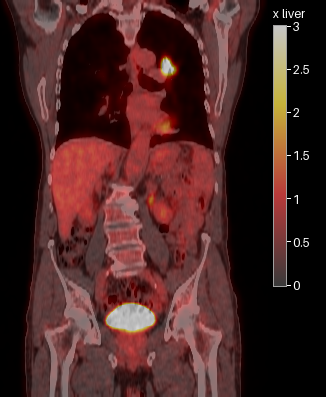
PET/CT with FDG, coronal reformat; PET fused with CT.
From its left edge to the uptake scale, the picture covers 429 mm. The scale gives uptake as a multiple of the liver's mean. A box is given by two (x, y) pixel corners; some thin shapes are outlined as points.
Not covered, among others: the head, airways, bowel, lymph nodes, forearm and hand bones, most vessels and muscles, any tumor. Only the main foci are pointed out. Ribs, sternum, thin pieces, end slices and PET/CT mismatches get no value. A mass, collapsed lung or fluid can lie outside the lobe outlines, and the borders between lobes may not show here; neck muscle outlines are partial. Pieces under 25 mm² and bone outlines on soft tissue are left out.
The plane lies in the middle of the trunk.
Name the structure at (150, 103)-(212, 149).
Left lower lobe, mean uptake 0.3 times the liver's.
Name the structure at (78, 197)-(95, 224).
Right kidney.
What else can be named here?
Pulmonary artery: (150, 69)-(163, 80)
Left kidney: (154, 200)-(172, 221)
Right gluteus medius: (32, 250)-(51, 333); mean uptake 0.3 times the liver's
Right humerus: (34, 0)-(61, 27); mean uptake 0.2 times the liver's
Right ribs: (93, 3)-(105, 15) and (109, 9)-(117, 18) and (72, 25)-(79, 33) and (63, 41)-(66, 49) and (58, 56)-(62, 65) and (56, 69)-(60, 80) and (56, 84)-(59, 93) and (56, 100)-(59, 112) and (55, 122)-(58, 133) and (51, 147)-(53, 158) and (48, 175)-(50, 183) and (50, 203)-(52, 212)
Left adrenal gland: (147, 166)-(153, 177)
Left iliopsoas: (165, 256)-(200, 290); mean uptake 0.4 times the liver's
Left gluteus minimus: (197, 275)-(214, 324); mean uptake 0.4 times the liver's
Left inferior pubic (ischiopubic) ramus: (146, 350)-(154, 365)
Aorta: (127, 128)-(150, 180) and (138, 53)-(155, 68); mean uptake 0.8 times the liver's
Left psoas: (140, 203)-(167, 271); mean uptake 0.3 times the liver's
Left femur: (174, 313)-(220, 396); mean uptake 0.4 times the liver's
Sacrum: (117, 272)-(136, 274)
Right clavicle: (77, 6)-(85, 12)
Right femur: (45, 313)-(90, 396); mean uptake 0.3 times the liver's
Right scapula: (37, 78)-(47, 121) and (44, 28)-(54, 33)
Vertebrae (parts of 8 levels): (114, 0)-(121, 2) and (105, 0)-(122, 12) and (124, 3)-(140, 15) and (119, 16)-(139, 30) and (122, 31)-(136, 43) and (108, 188)-(130, 202) and (104, 206)-(136, 224) and (105, 225)-(140, 249) and (111, 247)-(145, 268); mean uptake 0.6 times the liver's
Myocardium: (160, 125)-(170, 133)
Liver: (53, 138)-(117, 240); here 1.1 times the whole liver's mean
Left ilium and acetabulum: outline (202, 234) (208, 234) (210, 240) (199, 277) (197, 278) (195, 297) (196, 305) (198, 306) (197, 315) (182, 315) (181, 318) (174, 321) (170, 325) (170, 330) (178, 334) (177, 340) (175, 337) (165, 340) (165, 325) (174, 294) (179, 290) (181, 284) (184, 284) (194, 274) (203, 258) (204, 244); mean uptake 0.6 times the liver's
Left scapula: (213, 6)-(230, 115) and (200, 0)-(208, 12); mean uptake 0.3 times the liver's
Right lower lobe: (56, 84)-(130, 146); mean uptake 0.2 times the liver's
Left ribs: outline (144, 3) (150, 3) (151, 6) (162, 6) (163, 9) (168, 9) (169, 13) (173, 13) (174, 18) (170, 18) (169, 15) (165, 15) (164, 12) (161, 12) (160, 8) (144, 8) and (141, 13)-(144, 21) and (185, 25)-(193, 33) and (198, 41)-(202, 49) and (202, 56)-(206, 65) and (204, 69)-(208, 77) and (204, 84)-(208, 93) and (204, 100)-(209, 112) and (209, 125)-(214, 137) and (215, 153)-(218, 162) and (215, 181)-(217, 190)
Right upper lobe: (60, 16)-(126, 96); mean uptake 0.2 times the liver's
Left atrium: (128, 97)-(157, 121); mean uptake 0.8 times the liver's
Left upper lobe: (138, 13)-(205, 118); mean uptake 0.2 times the liver's
Spleen: (190, 144)-(213, 196); mean uptake 0.8 times the liver's
Right adrenal gland: (105, 166)-(112, 171)
Right ilium and acetabulum: outline (48, 241) (52, 241) (55, 265) (61, 274) (88, 294) (93, 318) (99, 331) (99, 343) (89, 343) (88, 334) (90, 331) (86, 321) (83, 321) (82, 318) (67, 318) (64, 315) (67, 300) (62, 281) (52, 262); mean uptake 0.4 times the liver's
Left iliac artery: (155, 275)-(162, 283)
Left clavicle: (190, 0)-(202, 8)
Stomach: (151, 144)-(179, 165); mean uptake 0.9 times the liver's
Urinary bladder: (113, 316)-(154, 330); peak over 3 x liver, where the scale ends
Inferior vena cava: (111, 153)-(118, 162)
Right gluteus minimus: (49, 272)-(65, 324); mean uptake 0.3 times the liver's
Left gluteus medius: (207, 247)-(230, 327); mean uptake 0.3 times the liver's
Left humerus: (218, 0)-(238, 18); mean uptake 0.1 times the liver's
Right iliac vein: (95, 269)-(107, 302)
Right inferior pubic (ischiopubic) ramus: (108, 353)-(116, 368)
Left iliac vein: (157, 281)-(167, 302) and (139, 269)-(151, 280)
Pancreas: (157, 163)-(184, 177); mean uptake 0.7 times the liver's
Right iliopsoas: outline (99, 213) (102, 216) (104, 249) (99, 274) (96, 275) (93, 281) (91, 293) (87, 293) (86, 290) (79, 287) (78, 283) (74, 283) (73, 280) (65, 277) (61, 269) (73, 269) (74, 272) (81, 272) (82, 275) (89, 274) (86, 268) (86, 253); mean uptake 0.2 times the liver's
Increased uptake in or close to the urinary bladder lies at (105, 303)-(154, 330); peak over 3 x liver, where the scale ends.
There is a focus of increased uptake in the left lung field, in or next to the left upper lobe (peak over 3 x liver, where the scale ends), at (160, 56)-(176, 77).